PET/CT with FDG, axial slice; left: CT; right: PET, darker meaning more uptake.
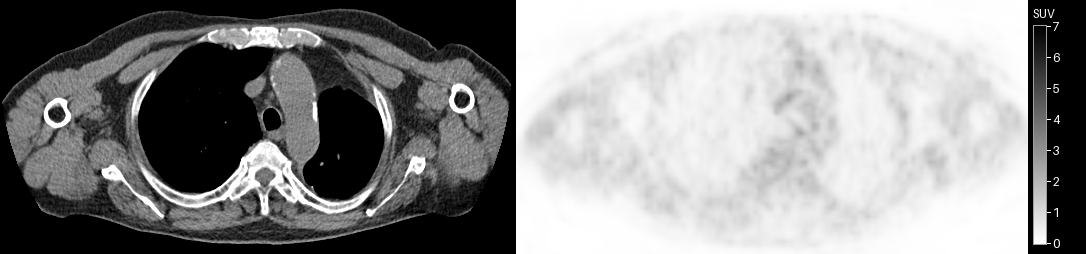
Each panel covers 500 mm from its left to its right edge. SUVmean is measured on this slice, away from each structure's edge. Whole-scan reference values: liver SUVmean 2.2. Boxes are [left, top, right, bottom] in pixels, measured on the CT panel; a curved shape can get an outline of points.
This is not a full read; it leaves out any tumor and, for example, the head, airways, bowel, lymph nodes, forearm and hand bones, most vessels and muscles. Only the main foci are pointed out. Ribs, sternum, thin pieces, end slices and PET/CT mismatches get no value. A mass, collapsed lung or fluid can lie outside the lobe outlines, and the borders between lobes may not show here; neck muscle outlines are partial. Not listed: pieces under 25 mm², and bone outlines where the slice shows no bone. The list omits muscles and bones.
The slice passes through the chest.
[{"structure": "left upper lobe", "location": "[303, 88, 382, 198]", "uptake": "SUVmean 0.4, well below the liver"}, {"structure": "right upper lobe", "location": "[140, 44, 268, 192]", "uptake": "SUVmean 0.5, well below the liver"}, {"structure": "aorta", "location": "[271, 56, 317, 161]", "uptake": "SUVmean 1.3, below the liver"}]